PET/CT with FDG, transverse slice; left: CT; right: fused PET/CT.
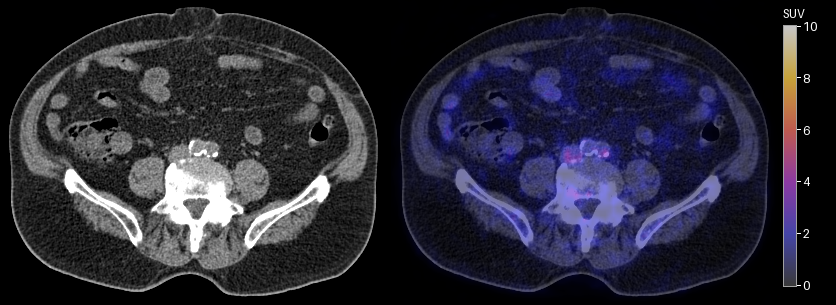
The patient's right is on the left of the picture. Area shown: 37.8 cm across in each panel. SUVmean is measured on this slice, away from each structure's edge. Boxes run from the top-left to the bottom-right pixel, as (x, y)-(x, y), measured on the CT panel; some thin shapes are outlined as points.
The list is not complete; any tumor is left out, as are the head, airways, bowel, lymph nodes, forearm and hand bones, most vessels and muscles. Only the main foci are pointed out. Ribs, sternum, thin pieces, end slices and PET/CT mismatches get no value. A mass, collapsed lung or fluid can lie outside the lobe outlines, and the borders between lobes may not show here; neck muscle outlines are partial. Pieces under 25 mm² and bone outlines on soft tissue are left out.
Level of the iliac crests.
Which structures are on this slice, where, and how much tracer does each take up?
[{"structure": "left common iliac artery", "location": "(204, 142)-(220, 156)"}, {"structure": "right common iliac artery", "location": "(188, 139)-(204, 155)", "uptake": "SUVmean about 1.8"}, {"structure": "left deep back muscles", "location": "(202, 231)-(241, 267)", "uptake": "SUVmean about 1.0"}, {"structure": "right deep back muscles", "location": "(145, 223)-(189, 263)", "uptake": "SUVmean about 1.0"}, {"structure": "left gluteus medius", "location": "(261, 203)-(318, 242)", "uptake": "SUVmean about 0.8"}, {"structure": "right gluteus medius", "location": "(70, 196)-(124, 238)", "uptake": "SUVmean about 0.8"}, {"structure": "left psoas", "location": "(233, 160)-(266, 198)", "uptake": "SUVmean about 1.1"}, {"structure": "right psoas", "location": "(130, 157)-(163, 195)", "uptake": "SUVmean about 1.0"}, {"structure": "right iliacus", "location": "(107, 194)-(121, 202)"}, {"structure": "left ilium", "location": "outline (319, 174) (324, 174) (329, 183) (327, 195) (321, 201) (313, 199) (276, 219) (248, 249) (244, 239) (253, 220) (297, 199)", "uptake": "SUVmean about 1.5"}, {"structure": "right ilium", "location": "outline (68, 168) (75, 171) (97, 196) (133, 214) (141, 231) (141, 241) (137, 246) (124, 225) (109, 210) (76, 190) (70, 192) (67, 189) (64, 176)", "uptake": "SUVmean about 1.5"}, {"structure": "vertebrae (parts of two levels)", "location": "outline (172, 169) (197, 174) (210, 182) (220, 182) (224, 196) (243, 210) (223, 219) (218, 213) (210, 213) (201, 227) (197, 250) (191, 250) (190, 225) (184, 222) (183, 215) (173, 219) (170, 212) (151, 210) (167, 193) (165, 174) and (210, 214)-(220, 221) and (174, 216)-(184, 222)", "uptake": "SUVmean about 1.7"}]